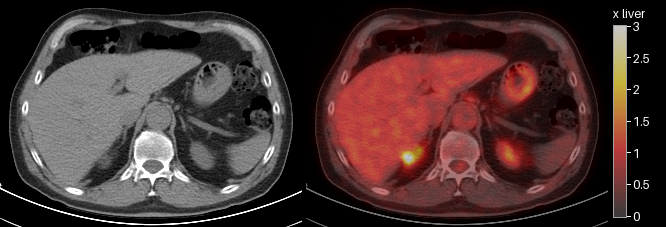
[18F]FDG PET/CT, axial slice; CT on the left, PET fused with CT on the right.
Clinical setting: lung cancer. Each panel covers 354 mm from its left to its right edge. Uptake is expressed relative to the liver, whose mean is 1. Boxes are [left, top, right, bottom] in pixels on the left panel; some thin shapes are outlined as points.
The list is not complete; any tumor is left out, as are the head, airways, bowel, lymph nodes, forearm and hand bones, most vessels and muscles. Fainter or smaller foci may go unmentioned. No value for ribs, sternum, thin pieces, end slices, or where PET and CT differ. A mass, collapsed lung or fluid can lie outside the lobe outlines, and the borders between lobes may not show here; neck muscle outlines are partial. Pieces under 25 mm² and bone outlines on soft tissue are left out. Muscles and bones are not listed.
The slice passes through the abdomen.
| Structure | Location | Uptake |
|---|---|---|
| left adrenal gland | [179, 117, 185, 129] | - |
| right adrenal gland | [122, 124, 131, 142] | - |
| left kidney | [190, 142, 213, 169] | - |
| right kidney | [101, 156, 111, 168] | - |
| liver | [28, 51, 200, 183] | here 1.0 times the whole liver's mean |
| spleen | [228, 131, 269, 173] | mean uptake 0.5 times the liver's |
| stomach | [194, 62, 231, 104] | mean uptake 1.1 times the liver's |
| aorta | [146, 106, 171, 129] | mean uptake 0.8 times the liver's |
| inferior vena cava | [121, 107, 140, 124] | mean uptake 0.8 times the liver's |
| portal and splenic vein | [190, 117, 230, 134] and [112, 82, 122, 93] | - |
Increased uptake in or close to the right kidney lies at [97, 152, 108, 163]; peak above 3 times the liver's mean, the top of the scale.